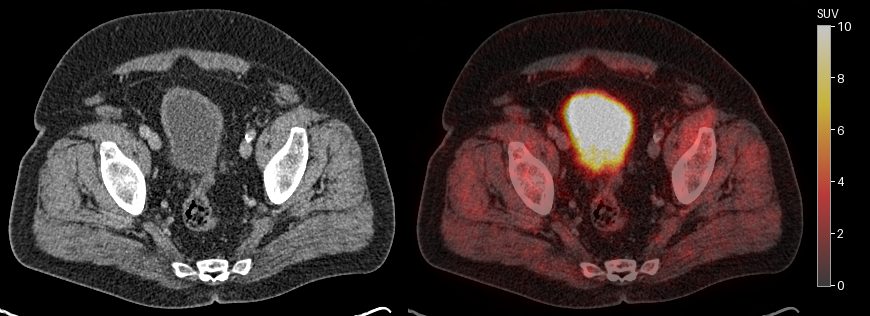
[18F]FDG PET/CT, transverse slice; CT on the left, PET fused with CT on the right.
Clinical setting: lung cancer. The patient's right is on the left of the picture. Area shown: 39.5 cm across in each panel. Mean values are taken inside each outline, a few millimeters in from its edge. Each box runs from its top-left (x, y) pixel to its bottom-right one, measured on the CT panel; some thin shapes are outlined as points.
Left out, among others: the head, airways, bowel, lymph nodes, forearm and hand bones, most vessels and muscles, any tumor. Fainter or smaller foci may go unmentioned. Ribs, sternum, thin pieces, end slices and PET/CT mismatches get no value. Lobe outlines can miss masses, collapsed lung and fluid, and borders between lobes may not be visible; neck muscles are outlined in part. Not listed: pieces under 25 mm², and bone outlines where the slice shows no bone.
Pelvis.
The urinary bladder is at (163, 93) to (222, 171), peak over SUV 10, where the scale ends. Left iliac artery at (245, 129) to (255, 140). Right iliac artery at (139, 124) to (149, 136). Left iliac vein at (239, 138) to (252, 157). Right iliac vein at (147, 132) to (161, 150). Left gluteus maximus (253, 211) to (370, 277): SUVmean about 1.2. Right gluteus maximus (36, 215) to (172, 284): SUVmean about 1.3. Left gluteus medius, (291, 131) to (363, 216), SUVmean about 1.5. Right gluteus medius (40, 154) to (89, 220): SUVmean about 1.8. The left gluteus minimus is at (296, 128) to (327, 196), SUVmean about 1.6. Right gluteus minimus outline (82, 146) (89, 151) (96, 179) (115, 201) (118, 210) (100, 205) (80, 182) (76, 152): SUVmean about 1.3. The left iliopsoas is at (256, 108) to (309, 162), SUVmean about 2.2. Right iliopsoas, (91, 123) to (146, 168), SUVmean about 1.8. Left ilium, (264, 128) to (307, 203), SUVmean about 2.1. Right ilium (100, 141) to (144, 214): SUVmean about 2.2. Sacrum (173, 258) to (250, 280): SUVmean about 1.3.